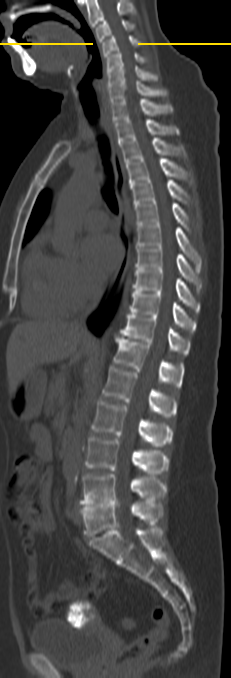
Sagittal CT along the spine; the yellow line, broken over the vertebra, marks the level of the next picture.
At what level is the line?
The line crosses the C4 vertebral body.
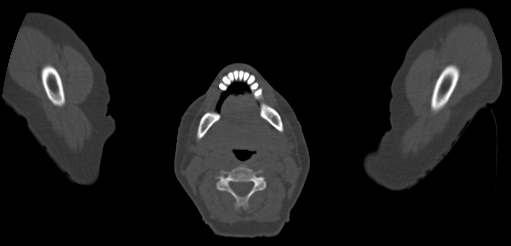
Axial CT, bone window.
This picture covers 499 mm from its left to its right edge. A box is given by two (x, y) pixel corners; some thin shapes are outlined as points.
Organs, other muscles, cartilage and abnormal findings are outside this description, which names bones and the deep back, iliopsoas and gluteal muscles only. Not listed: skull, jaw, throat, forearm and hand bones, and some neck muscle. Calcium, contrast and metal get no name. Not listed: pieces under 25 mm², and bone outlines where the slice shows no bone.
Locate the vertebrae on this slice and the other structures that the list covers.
| Structure | Location |
|---|---|
| C4 | (217, 167)-(265, 207) |
| left humerus | (431, 63)-(460, 111) |
| right humerus | (41, 63)-(64, 106) |